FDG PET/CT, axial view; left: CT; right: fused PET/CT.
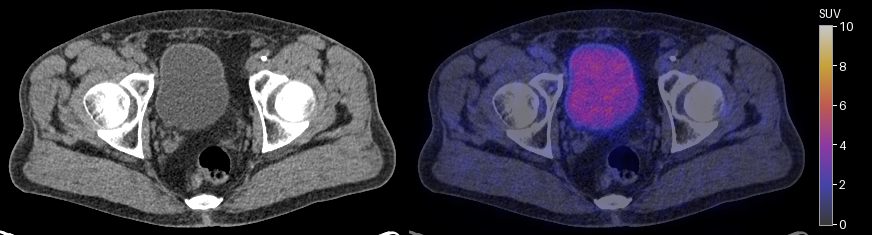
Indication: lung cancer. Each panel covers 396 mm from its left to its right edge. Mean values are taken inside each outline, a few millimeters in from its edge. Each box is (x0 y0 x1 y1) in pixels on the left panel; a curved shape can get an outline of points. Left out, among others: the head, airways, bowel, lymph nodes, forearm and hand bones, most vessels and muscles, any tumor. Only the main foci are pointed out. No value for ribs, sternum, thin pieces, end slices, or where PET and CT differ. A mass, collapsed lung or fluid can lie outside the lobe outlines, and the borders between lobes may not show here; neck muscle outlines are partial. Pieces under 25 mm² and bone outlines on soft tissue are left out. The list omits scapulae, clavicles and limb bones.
Pelvic level.
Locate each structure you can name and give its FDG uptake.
On this slice:
- Left iliac or femoral artery: (259 48 270 60)
- Right iliac or femoral artery: (120 47 133 57)
- Left iliac or femoral vein: (246 54 259 70)
- Right iliac or femoral vein: (134 51 147 63)
- Left gluteus maximus: (233 134 378 209); SUVmean 0.6
- Right gluteus maximus: (28 144 176 212); SUVmean 0.7
- Left gluteus medius: (328 78 366 138); SUVmean 0.8
- Right gluteus medius: (31 94 65 140); SUVmean 0.9
- Left gluteus minimus: (313 68 341 133); SUVmean 0.8
- Right gluteus minimus: outline 60,101 64,101 70,118 80,128 92,134 95,140 85,140 62,126 59,121
- Left iliopsoas: (266 42 315 73); SUVmean 0.7
- Right iliopsoas: (79 45 125 75); SUVmean 0.8
- Left hip bone: (250 70 307 152); SUVmean 0.5
- Right hip bone: (99 73 153 158); SUVmean 0.7
- Sacrum: (188 195 219 209); SUVmean 0.5
Further areas of uptake in the abdomen or pelvis: (171 56 194 78), (163 86 180 107), (188 86 211 101), (172 105 203 118) and (202 62 214 70); brightest of these: peak SUV 4.8 in this picture.